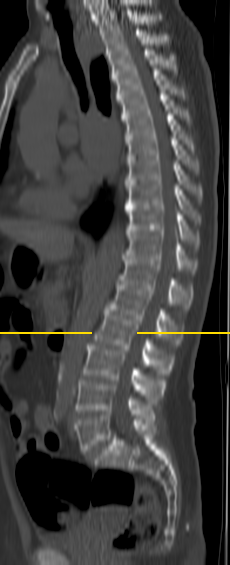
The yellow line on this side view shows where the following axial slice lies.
The line runs through the body of L2.
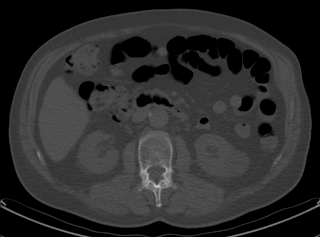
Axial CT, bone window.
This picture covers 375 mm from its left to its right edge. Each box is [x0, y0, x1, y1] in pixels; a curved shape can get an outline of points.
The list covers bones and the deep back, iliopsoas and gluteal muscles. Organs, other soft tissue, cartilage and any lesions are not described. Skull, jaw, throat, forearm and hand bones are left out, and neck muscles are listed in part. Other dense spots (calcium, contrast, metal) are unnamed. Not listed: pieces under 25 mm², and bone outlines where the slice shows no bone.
| Structure | Location |
|---|---|
| part of L1 | [146, 179, 168, 206] |
| L2 | [137, 132, 176, 190] |
| left paraspinal muscles | [163, 182, 218, 213] |
| right paraspinal muscles | [92, 186, 152, 213] |
| left psoas muscle | [175, 139, 189, 171] |
| right psoas muscle | [123, 143, 134, 173] |